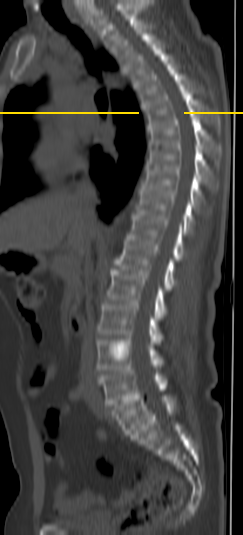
The yellow line on this side view shows where the following axial slice lies.
The line crosses the T6 vertebral body.
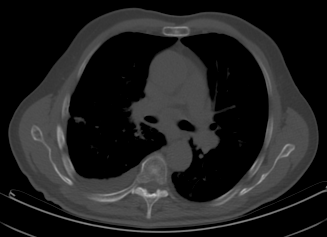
Transverse CT slice, bone window.
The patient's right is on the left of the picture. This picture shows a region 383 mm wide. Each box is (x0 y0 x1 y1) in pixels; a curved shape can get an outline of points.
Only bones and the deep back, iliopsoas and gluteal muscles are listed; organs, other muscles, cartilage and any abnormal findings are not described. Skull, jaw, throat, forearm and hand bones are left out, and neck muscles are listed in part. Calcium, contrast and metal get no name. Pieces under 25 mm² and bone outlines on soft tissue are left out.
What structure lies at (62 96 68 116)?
Right rib 4.
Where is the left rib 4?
At (265 119 272 146).
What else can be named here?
Right paraspinal muscles: (121 196 145 212)
Right rib 7: outline 136,179 136,185 126,195 117,200 99,201 92,198 93,195 105,195 125,189
Right rib 6: (63 158 74 176)
Part of T7: (136 187 146 193)
Right scapula: outline 33,126 36,126 41,131 45,142 50,148 50,155 56,167 72,184 66,182 55,170 46,146 33,138 31,133
T6: (138 155 166 184) and outline 136,191 150,195 166,192 167,195 159,197 151,205 149,217 147,217 147,203 143,196
Left rib 5: (249 159 262 176)
Left scapula: outline 286,144 293,145 293,149 288,155 279,158 259,183 245,193 238,195 242,189 254,185 260,179 273,165
Left paraspinal muscles: (155 199 178 214)
Sternum: (162 26 189 36)
Left rib 6: (211 189 237 205)
Left rib 3: (258 60 271 93)
Right rib 5: (57 126 64 148)
Right rib 3: (78 49 94 76)